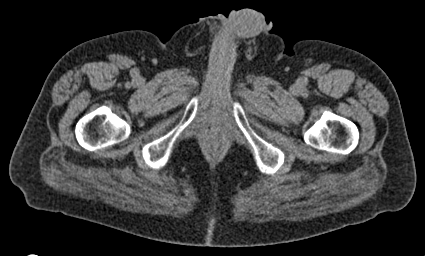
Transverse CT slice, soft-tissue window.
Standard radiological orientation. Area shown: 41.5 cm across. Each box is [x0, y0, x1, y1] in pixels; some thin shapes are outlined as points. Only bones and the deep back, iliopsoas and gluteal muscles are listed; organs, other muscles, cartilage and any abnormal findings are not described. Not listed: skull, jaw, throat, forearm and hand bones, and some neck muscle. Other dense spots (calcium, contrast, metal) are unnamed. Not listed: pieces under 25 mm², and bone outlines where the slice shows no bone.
Pelvic level.
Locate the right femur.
At [75, 106, 129, 151].
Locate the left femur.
At [305, 111, 359, 154].
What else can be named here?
Right inferior pubic (ischiopubic) ramus and ischium: outline 193,97 196,99 193,118 176,135 166,162 160,168 150,167 142,156 142,149 181,122
Left inferior pubic (ischiopubic) ramus and ischium: outline 234,102 243,108 250,128 259,138 284,155 284,161 275,173 263,173 257,165 253,148 234,118
Right gluteus maximus: [47, 160, 191, 214]
Left gluteus maximus: [236, 164, 379, 222]